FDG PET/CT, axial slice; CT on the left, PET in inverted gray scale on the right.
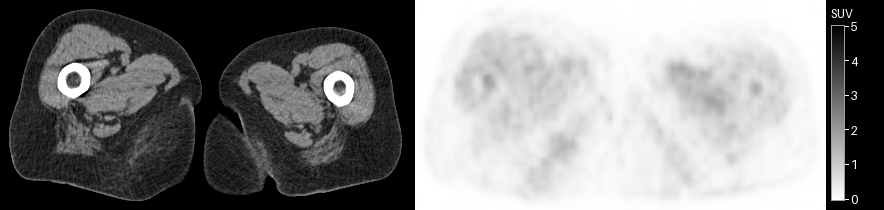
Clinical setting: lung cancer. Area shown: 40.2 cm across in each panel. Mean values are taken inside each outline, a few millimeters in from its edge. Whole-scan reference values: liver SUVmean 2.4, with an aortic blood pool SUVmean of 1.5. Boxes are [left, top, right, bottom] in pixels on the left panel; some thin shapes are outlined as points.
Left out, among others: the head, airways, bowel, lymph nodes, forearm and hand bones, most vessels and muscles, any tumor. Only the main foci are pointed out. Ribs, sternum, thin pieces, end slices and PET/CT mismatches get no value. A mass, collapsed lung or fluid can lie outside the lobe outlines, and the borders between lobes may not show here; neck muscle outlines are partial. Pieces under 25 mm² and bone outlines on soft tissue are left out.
Level of the upper thighs, below the pelvic bones.
Left gluteus maximus, [310, 140, 335, 160], SUVmean 0.6. Right gluteus maximus [63, 121, 96, 153]: SUVmean 0.6. Left femur [324, 71, 354, 106]: SUVmean 0.9. The right femur is at [57, 63, 90, 97], SUVmean 1.1.